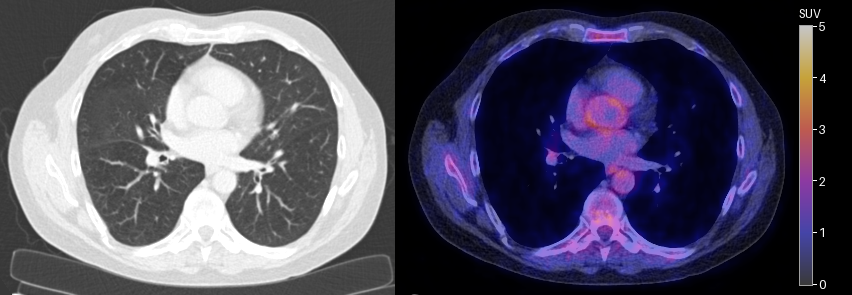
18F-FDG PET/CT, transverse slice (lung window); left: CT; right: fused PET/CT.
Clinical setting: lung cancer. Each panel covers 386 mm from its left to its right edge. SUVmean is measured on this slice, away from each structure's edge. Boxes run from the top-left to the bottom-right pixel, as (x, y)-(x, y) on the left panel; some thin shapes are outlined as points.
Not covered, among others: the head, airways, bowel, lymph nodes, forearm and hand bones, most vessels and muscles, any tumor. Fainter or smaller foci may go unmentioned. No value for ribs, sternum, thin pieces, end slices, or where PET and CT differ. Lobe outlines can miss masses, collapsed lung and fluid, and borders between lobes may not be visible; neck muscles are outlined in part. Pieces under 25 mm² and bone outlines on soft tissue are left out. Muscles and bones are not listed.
Chest.
Lower lobe of the left lung, (225, 120)-(338, 247), mean SUV 0.4. The lower lobe of the right lung is at (79, 140)-(204, 247), mean SUV 0.3. Middle lobe of the right lung (102, 74)-(178, 148): mean SUV 0.4. The upper lobe of the left lung is at (210, 40)-(336, 156), mean SUV 0.3. The upper lobe of the right lung is at outline (143, 40) (170, 41) (185, 46) (207, 43) (209, 48) (179, 76) (145, 74) (114, 93) (102, 107) (104, 142) (79, 151) (77, 117) (91, 78) (106, 60), mean SUV 0.2. Heart muscle at (239, 104)-(253, 117). Left atrium, (180, 129)-(241, 163), mean SUV 1.4. The right atrium is at (163, 81)-(189, 122), mean SUV 1.3. Right ventricle, (199, 66)-(246, 103), mean SUV 1.2. Aorta (187, 95)-(226, 126) and (213, 171)-(235, 193): mean SUV 1.8.